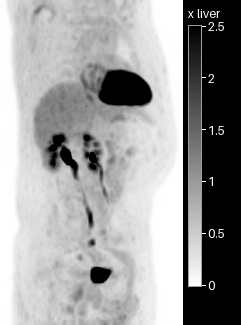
FDG PET of the trunk, maximum intensity projection, right anterior oblique view, rotated 60°, shoulders to thighs, in inverted gray scale.
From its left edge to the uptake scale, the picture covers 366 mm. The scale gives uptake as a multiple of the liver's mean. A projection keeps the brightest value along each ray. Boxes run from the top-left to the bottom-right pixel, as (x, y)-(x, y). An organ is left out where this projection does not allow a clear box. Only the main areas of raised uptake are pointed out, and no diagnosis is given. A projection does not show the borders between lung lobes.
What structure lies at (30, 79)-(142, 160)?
Liver, projected value about 1.1 x the liver's mean.
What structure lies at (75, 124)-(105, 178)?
Left kidney, peak above 2.5 times the liver's mean, the top of the scale.
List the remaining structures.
Right kidney: (37, 129)-(74, 173); peak above 2.5 times the liver's mean, the top of the scale
Urinary bladder: (87, 267)-(115, 285); peak above 2.5 times the liver's mean, the top of the scale
Heart: (78, 62)-(153, 108); peak above 2.5 times the liver's mean, the top of the scale
Further increased uptake at (87, 212)-(93, 225) (peak above 2.5 times the liver's mean, the top of the scale) lies outside the named organs, though on this projection it may overlap them.